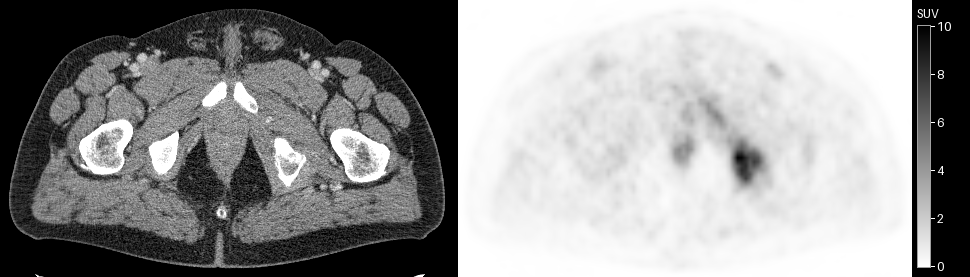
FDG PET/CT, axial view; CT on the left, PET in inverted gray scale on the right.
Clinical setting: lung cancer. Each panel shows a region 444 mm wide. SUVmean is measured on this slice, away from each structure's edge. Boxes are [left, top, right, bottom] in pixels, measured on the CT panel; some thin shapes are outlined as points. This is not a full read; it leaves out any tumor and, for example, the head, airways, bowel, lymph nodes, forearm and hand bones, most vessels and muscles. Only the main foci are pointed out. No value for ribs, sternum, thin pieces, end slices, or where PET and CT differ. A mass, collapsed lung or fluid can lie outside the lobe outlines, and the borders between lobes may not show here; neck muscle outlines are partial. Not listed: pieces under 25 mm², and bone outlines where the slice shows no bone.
The slice passes through the pelvis.
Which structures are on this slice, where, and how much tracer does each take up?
| Structure | Location | Uptake |
|---|---|---|
| left gluteus maximus | [237, 176, 414, 241] | mean SUV 0.8 |
| right gluteus maximus | [41, 171, 197, 240] | mean SUV 0.7 |
| left iliopsoas muscle | [329, 97, 353, 124] | mean SUV 0.8 |
| right iliopsoas muscle | [109, 87, 134, 115] | mean SUV 1.0 |
| left ischium | [275, 138, 306, 185] | overlapped by the focus |
| left pubis | [233, 81, 257, 112] | - |
| right ischium | [149, 132, 177, 174] | mean SUV 1.6 |
| right pubis | [203, 81, 226, 105] | mean SUV 1.8 |
| coccyx or lowest sacrum | [216, 207, 225, 218] | - |
| left femur | [330, 128, 389, 181] | mean SUV 0.9 |
| right femur | [78, 119, 132, 174] | mean SUV 0.9 |
Focal uptake in the left ischium, at [274, 139, 305, 184]: SUV up to 9.8 here. There is a focus of increased uptake at the edge of the left pubis (SUV up to 4.8 here), at [250, 103, 263, 122].
There is increased uptake outside the named organs at [217, 142, 233, 157] (SUV up to 4.6 here).